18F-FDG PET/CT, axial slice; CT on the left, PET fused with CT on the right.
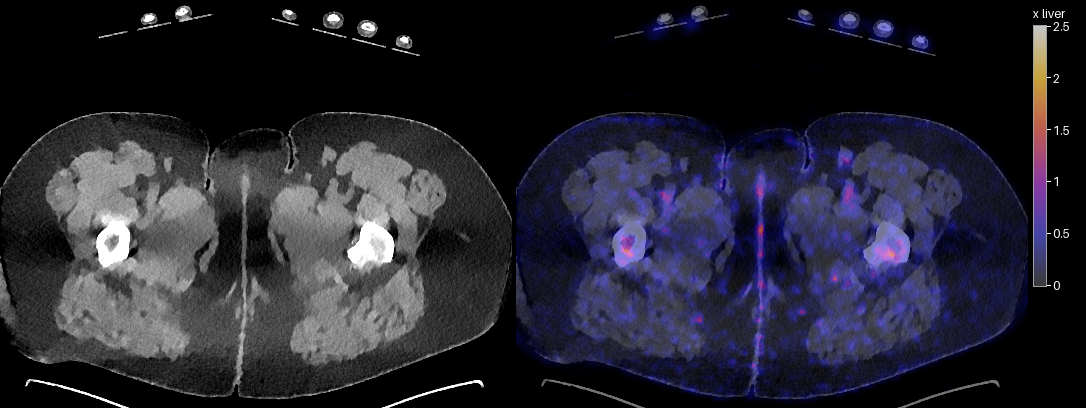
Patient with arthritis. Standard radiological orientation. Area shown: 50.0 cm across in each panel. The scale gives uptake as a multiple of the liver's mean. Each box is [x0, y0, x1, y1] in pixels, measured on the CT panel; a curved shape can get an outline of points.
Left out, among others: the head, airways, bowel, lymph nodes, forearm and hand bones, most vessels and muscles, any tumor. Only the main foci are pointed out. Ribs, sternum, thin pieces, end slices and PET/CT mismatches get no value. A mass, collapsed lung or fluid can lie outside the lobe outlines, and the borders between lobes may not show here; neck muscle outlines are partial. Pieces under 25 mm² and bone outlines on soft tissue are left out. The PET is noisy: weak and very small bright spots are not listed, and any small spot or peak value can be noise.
Upper thighs.
[{"structure": "left gluteus maximus", "location": "[297, 273, 417, 360]", "uptake": "about 0.2 x liver"}, {"structure": "right gluteus maximus", "location": "[64, 275, 185, 352]", "uptake": "about 0.2 x liver"}, {"structure": "left femur", "location": "[348, 221, 393, 266]", "uptake": "about 0.6 x liver"}, {"structure": "right femur", "location": "[96, 220, 129, 266]", "uptake": "about 0.6 x liver"}]